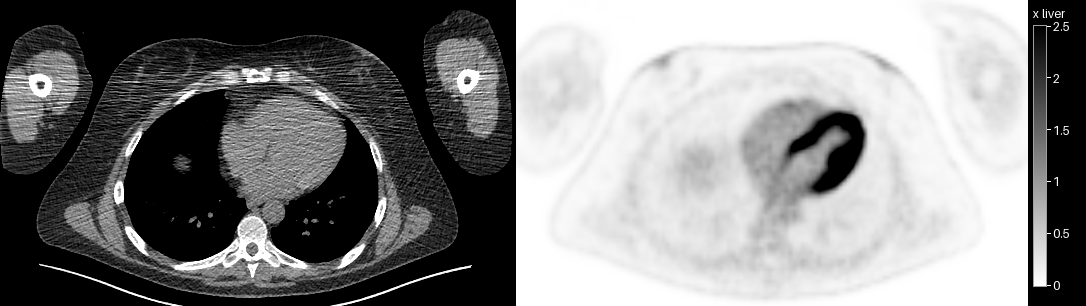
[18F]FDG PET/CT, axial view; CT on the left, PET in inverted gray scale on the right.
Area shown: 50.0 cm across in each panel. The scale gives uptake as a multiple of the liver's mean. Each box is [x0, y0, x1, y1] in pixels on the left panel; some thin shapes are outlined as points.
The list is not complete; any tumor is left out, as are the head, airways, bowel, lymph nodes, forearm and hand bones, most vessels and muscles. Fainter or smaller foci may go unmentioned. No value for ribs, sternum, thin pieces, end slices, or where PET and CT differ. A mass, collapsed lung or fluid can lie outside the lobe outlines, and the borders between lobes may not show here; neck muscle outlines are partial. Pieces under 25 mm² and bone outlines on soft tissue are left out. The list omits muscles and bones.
Chest.
[{"structure": "lower lobe of the left lung", "location": "[272, 182, 377, 262]", "uptake": "about 0.3 x liver"}, {"structure": "lower lobe of the right lung", "location": "[124, 143, 246, 260]", "uptake": "about 0.3 x liver"}, {"structure": "middle lobe of the right lung", "location": "[141, 89, 231, 164]", "uptake": "about 0.2 x liver"}, {"structure": "upper lobe of the left lung", "location": "[318, 115, 377, 190]", "uptake": "about 0.3 x liver"}, {"structure": "heart muscle", "location": "outline 318,115 333,116 339,121 345,132 345,149 327,179 313,188 300,189 297,184 313,178 331,159 337,143 335,130 328,123 321,122 309,128 296,142 274,144 304,120", "uptake": "above the display maximum of 2.5 x liver"}, {"structure": "left atrium", "location": "[244, 163, 296, 195]", "uptake": "about 1.0 x liver"}, {"structure": "right atrium", "location": "[223, 123, 265, 177]", "uptake": "about 0.9 x liver"}, {"structure": "left ventricle", "location": "[271, 123, 336, 183]", "uptake": "about 1.6 x liver"}, {"structure": "right ventricle", "location": "[246, 96, 322, 152]", "uptake": "about 1.0 x liver"}, {"structure": "aorta", "location": "[262, 201, 284, 225]", "uptake": "about 0.8 x liver"}]